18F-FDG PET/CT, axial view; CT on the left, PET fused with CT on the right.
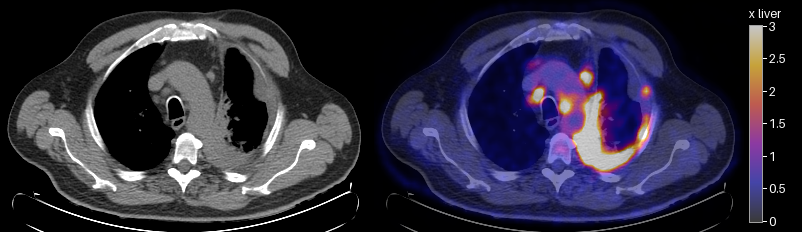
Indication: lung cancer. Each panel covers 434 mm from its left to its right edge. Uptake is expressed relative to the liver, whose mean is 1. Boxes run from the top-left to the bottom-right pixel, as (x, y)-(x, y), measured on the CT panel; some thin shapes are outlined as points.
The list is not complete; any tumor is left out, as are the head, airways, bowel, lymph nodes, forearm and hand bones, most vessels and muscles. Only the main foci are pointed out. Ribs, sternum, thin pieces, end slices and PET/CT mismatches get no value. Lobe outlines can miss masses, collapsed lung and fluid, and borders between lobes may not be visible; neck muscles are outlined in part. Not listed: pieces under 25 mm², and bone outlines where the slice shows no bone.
Thoracic level.
[{"structure": "upper lobe of the right lung", "location": "(96, 44)-(173, 170)", "uptake": "about 0.3 x liver"}, {"structure": "aorta", "location": "(169, 61)-(214, 136)", "uptake": "about 0.8 x liver outside the focus"}, {"structure": "left paraspinal muscles", "location": "(188, 177)-(215, 199)", "uptake": "about 0.5 x liver"}, {"structure": "right paraspinal muscles", "location": "(149, 177)-(179, 196)", "uptake": "about 0.4 x liver"}, {"structure": "left scapula", "location": "outline (307, 139) (311, 139) (314, 146) (303, 148) (299, 152) (294, 165) (270, 182) (269, 192) (265, 193) (256, 189) (242, 191) (243, 186) (256, 187) (264, 184) (291, 165) (301, 143)"}, {"structure": "right scapula", "location": "outline (52, 128) (59, 128) (63, 131) (67, 148) (75, 158) (99, 178) (111, 181) (115, 185) (115, 189) (109, 184) (94, 187) (94, 177) (71, 157) (67, 151) (64, 140) (58, 135) (51, 134) (50, 129)"}, {"structure": "sternum", "location": "(169, 26)-(200, 41)"}, {"structure": "vertebrae (parts of two levels)", "location": "(179, 133)-(199, 144) and (174, 140)-(199, 164) and outline (169, 169) (173, 169) (184, 176) (194, 171) (199, 174) (192, 177) (183, 190) (179, 182) (169, 174)", "uptake": "about 0.9 x liver"}, {"structure": "right ribs", "location": "(105, 43)-(139, 77) and outline (89, 110) (91, 110) (93, 120) (102, 141) (102, 149) (92, 134) (88, 119) and (121, 172)-(143, 180)"}, {"structure": "left ribs", "location": "outline (278, 113) (281, 113) (278, 130) (270, 148) (264, 154) (265, 143) (275, 124) and (225, 173)-(244, 181)"}]
Increased uptake in the chest, left of the midline, next to the aorta and a left rib covers (198, 89)-(276, 172) (peak above the display maximum of 3 x liver). There is a focus of increased uptake in the chest, right of the midline, next to the upper lobe of the right lung (peak above the display maximum of 3 x liver), at (154, 85)-(171, 104). A focus of increased uptake lies in the chest, left of the midline, next to the aorta, at (205, 67)-(219, 88); peak above the display maximum of 3 x liver. A focus of increased uptake lies at the edge of the aorta, at (183, 97)-(198, 114); peak above the display maximum of 3 x liver. There is a focus of increased uptake in the chest, left of the midline (up to 2.8 x liver), at (267, 86)-(276, 96).